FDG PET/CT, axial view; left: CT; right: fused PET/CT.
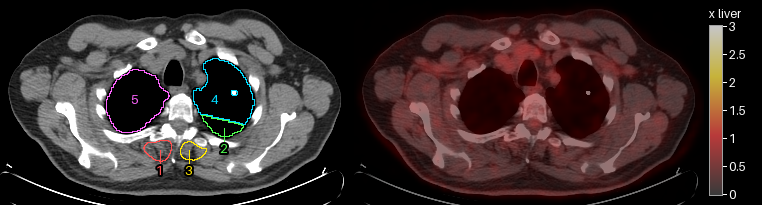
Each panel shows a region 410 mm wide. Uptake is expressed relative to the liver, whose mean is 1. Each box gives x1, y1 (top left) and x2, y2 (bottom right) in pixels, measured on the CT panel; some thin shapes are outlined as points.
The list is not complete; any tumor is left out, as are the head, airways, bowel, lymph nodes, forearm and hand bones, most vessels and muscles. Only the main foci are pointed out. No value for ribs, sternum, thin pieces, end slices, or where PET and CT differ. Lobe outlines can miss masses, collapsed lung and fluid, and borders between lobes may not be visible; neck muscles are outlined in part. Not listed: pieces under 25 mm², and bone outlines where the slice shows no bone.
Thoracic level.
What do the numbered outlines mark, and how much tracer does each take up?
1: right deep back muscles, mean uptake 0.4 times the liver's
2: left lower lobe
3: left deep back muscles, mean uptake 0.3 times the liver's
4: left upper lobe, mean uptake 0.3 times the liver's
5: right upper lobe, mean uptake 0.3 times the liver's
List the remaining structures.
Left clavicle: x1=188 y1=32 x2=205 y2=44
Right clavicle: x1=137 y1=38 x2=155 y2=49
Left scapula: outline 284,112 293,112 295,116 284,124 279,139 262,157 260,169 252,172 244,165 242,168 232,167 229,170 228,164 233,159 250,161 274,141 280,129 281,114
Right scapula: outline 61,100 73,104 81,136 95,147 110,151 115,162 110,164 104,156 94,153 88,156 88,166 79,161 81,144 72,133 67,117 56,109 57,102; mean uptake 0.4 times the liver's
Vertebrae (parts of three levels): x1=170 y1=94 x2=190 y2=102 and x1=169 y1=102 x2=192 y2=122 and x1=150 y1=127 x2=171 y2=141 and x1=167 y1=131 x2=194 y2=144 and x1=195 y1=138 x2=206 y2=146; mean uptake 0.5 times the liver's
Right ribs: x1=114 y1=65 x2=130 y2=78 and x1=97 y1=90 x2=105 y2=99 and x1=97 y1=106 x2=105 y2=118 and x1=105 y1=128 x2=155 y2=142
Left ribs: x1=218 y1=53 x2=237 y2=64 and x1=249 y1=77 x2=258 y2=91 and x1=252 y1=107 x2=260 y2=124 and x1=205 y1=135 x2=234 y2=146